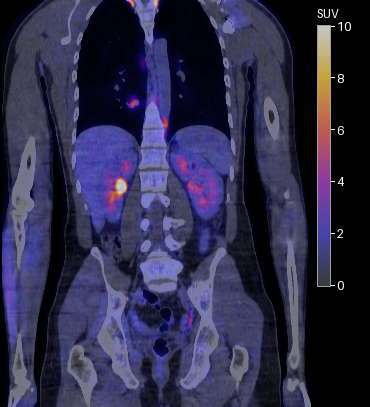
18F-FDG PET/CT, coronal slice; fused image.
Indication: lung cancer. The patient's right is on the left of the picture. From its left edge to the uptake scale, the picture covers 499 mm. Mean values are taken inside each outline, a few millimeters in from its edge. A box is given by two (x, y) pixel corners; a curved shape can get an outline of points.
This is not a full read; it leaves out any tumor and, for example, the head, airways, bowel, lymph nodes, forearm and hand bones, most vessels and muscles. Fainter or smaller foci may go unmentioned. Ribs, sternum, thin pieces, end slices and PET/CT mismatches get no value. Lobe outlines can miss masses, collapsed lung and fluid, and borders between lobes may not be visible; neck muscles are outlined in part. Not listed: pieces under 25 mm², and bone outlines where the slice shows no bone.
The plane lies in the back part of the trunk.
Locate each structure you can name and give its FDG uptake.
[{"structure": "left kidney", "location": "(173, 153)-(223, 218)", "uptake": "SUVmean about 3.0, above the liver"}, {"structure": "right kidney", "location": "(98, 151)-(135, 220)", "uptake": "SUVmean about 3.0, above the liver"}, {"structure": "liver", "location": "(77, 126)-(132, 232)", "uptake": "SUVmean about 2.0"}, {"structure": "left lower lobe", "location": "(167, 51)-(229, 139)", "uptake": "SUVmean about 0.4, well below the liver"}, {"structure": "right lower lobe", "location": "(76, 47)-(145, 143)", "uptake": "SUVmean about 0.5 away from the focus, well below the liver"}, {"structure": "left upper lobe", "location": "(153, 0)-(222, 66)", "uptake": "SUVmean about 0.2, well below the liver"}, {"structure": "right upper lobe", "location": "(77, 0)-(143, 80)", "uptake": "SUVmean about 0.3, well below the liver"}, {"structure": "spleen", "location": "(175, 126)-(229, 174)", "uptake": "SUVmean about 1.5, below the liver"}, {"structure": "aorta", "location": "(154, 39)-(170, 120)", "uptake": "SUVmean about 1.4, below the liver"}, {"structure": "left gluteus maximus", "location": "(242, 305)-(260, 348)", "uptake": "SUVmean about 0.7"}, {"structure": "right gluteus maximus", "location": "(62, 323)-(65, 334)"}, {"structure": "left gluteus medius", "location": "(214, 256)-(246, 343)", "uptake": "SUVmean about 0.8"}, {"structure": "right gluteus medius", "location": "(62, 254)-(99, 348)", "uptake": "SUVmean about 0.9"}, {"structure": "right gluteus minimus", "location": "outline (102, 296) (104, 296) (106, 303) (102, 322) (93, 339) (84, 341) (97, 322) (99, 303)"}, {"structure": "left psoas", "location": "(168, 172)-(190, 222) and (186, 230)-(189, 234)", "uptake": "SUVmean about 0.6"}, {"structure": "left iliacus", "location": "(196, 256)-(211, 274)", "uptake": "SUVmean about 0.7"}, {"structure": "right psoas", "location": "(121, 175)-(138, 257)", "uptake": "SUVmean about 0.6"}, {"structure": "right iliopsoas", "location": "(103, 256)-(126, 288)", "uptake": "SUVmean about 0.6"}, {"structure": "left ilium, acetabulum and ischium", "location": "outline (219, 247) (223, 247) (225, 252) (213, 275) (210, 312) (212, 324) (217, 333) (217, 345) (207, 356) (208, 367) (203, 378) (195, 387) (185, 388) (182, 387) (180, 379) (188, 373) (191, 367) (194, 340) (201, 320) (200, 314) (194, 306) (197, 284) (207, 280) (211, 263)", "uptake": "SUVmean about 1.0"}, {"structure": "right ilium, acetabulum and ischium", "location": "outline (92, 247) (96, 247) (100, 254) (104, 271) (111, 287) (116, 291) (120, 291) (125, 300) (120, 312) (119, 322) (125, 340) (129, 371) (137, 381) (136, 387) (127, 387) (121, 377) (113, 371) (112, 358) (102, 348) (98, 339) (107, 313) (108, 293) (99, 261) (91, 253)", "uptake": "SUVmean about 0.9"}, {"structure": "sacrum", "location": "(148, 282)-(175, 292) and (187, 284)-(195, 301)", "uptake": "SUVmean about 1.1"}, {"structure": "left femur", "location": "(230, 346)-(247, 387)", "uptake": "SUVmean about 0.3"}, {"structure": "right femur", "location": "(67, 346)-(95, 406)", "uptake": "SUVmean about 0.4"}, {"structure": "left humerus", "location": "(264, 98)-(278, 139) and (285, 191)-(287, 197)", "uptake": "SUVmean about 0.3"}, {"structure": "right humerus", "location": "(12, 137)-(34, 211)", "uptake": "SUVmean about 0.3"}, {"structure": "left scapula", "location": "(222, 21)-(232, 32) and (213, 0)-(220, 4)", "uptake": "SUVmean about 0.8"}, {"structure": "right scapula", "location": "outline (74, 0) (79, 1) (72, 12) (68, 23) (70, 38) (66, 45) (62, 45) (61, 40) (68, 34) (68, 18) (69, 14) (74, 8)"}, {"structure": "vertebrae (parts of 13 levels)", "location": "(134, 0)-(155, 11) and (138, 11)-(154, 25) and (143, 25)-(153, 38) and (147, 39)-(151, 41) and (147, 104)-(155, 110) and (143, 112)-(162, 127) and (141, 130)-(165, 146) and (139, 149)-(167, 167) and (140, 172)-(167, 190) and (141, 193)-(168, 208) and (163, 218)-(183, 229) and (140, 219)-(148, 229) and (165, 235)-(183, 250) and (140, 240)-(150, 252) and (149, 249)-(165, 255) and (140, 258)-(181, 281)", "uptake": "SUVmean about 1.6"}, {"structure": "right ribs", "location": "(86, 7)-(93, 20) and (77, 33)-(81, 45) and (74, 53)-(78, 64) and (72, 72)-(75, 81) and (74, 88)-(78, 101) and (74, 109)-(78, 122) and (72, 130)-(75, 143) and (71, 154)-(74, 167) and (76, 181)-(79, 192) and (84, 205)-(86, 210)"}, {"structure": "left ribs", "location": "(197, 0)-(203, 4) and (210, 18)-(216, 29) and (219, 39)-(223, 48) and (223, 60)-(227, 67) and (224, 75)-(229, 87) and (225, 93)-(229, 104) and (228, 116)-(231, 127) and (231, 140)-(234, 153) and (230, 168)-(232, 180) and (227, 195)-(229, 201)"}]
On PET there is increased uptake at (178, 158)-(185, 171), (186, 182)-(202, 190) and (199, 196)-(205, 204), in or next to the left kidney (highest among them: peak SUV 5.3 in this picture). Increased uptake in or close to the right kidney lies at (107, 177)-(127, 210) and (124, 163)-(128, 171); highest among them: peak over SUV 10, where the scale ends.
There is a focus of increased uptake in the chest, left of the midline, next to the left upper lobe and the spine (peak over SUV 10, where the scale ends), at (153, 0)-(158, 6). A focus of increased uptake lies in the right lung field, in or next to the right upper lobe, at (127, 0)-(134, 8); peak SUV 9.1 in this picture. Focal uptake in the chest, left of the midline, next to the left lower lobe and the spine, at (162, 118)-(168, 138): peak SUV 7.4 in this picture. A focus of increased uptake lies in the right lung field, in or next to the right lower lobe, at (128, 96)-(137, 108); peak SUV 5.2 in this picture. Focal uptake at the edge of the right lower lobe, at (141, 58)-(145, 67): peak SUV 3.7 in this picture.